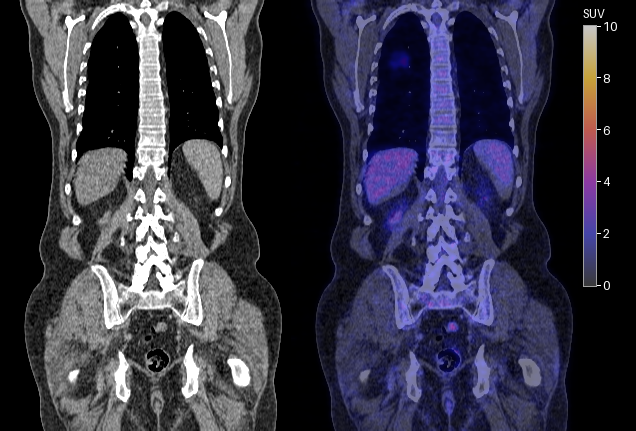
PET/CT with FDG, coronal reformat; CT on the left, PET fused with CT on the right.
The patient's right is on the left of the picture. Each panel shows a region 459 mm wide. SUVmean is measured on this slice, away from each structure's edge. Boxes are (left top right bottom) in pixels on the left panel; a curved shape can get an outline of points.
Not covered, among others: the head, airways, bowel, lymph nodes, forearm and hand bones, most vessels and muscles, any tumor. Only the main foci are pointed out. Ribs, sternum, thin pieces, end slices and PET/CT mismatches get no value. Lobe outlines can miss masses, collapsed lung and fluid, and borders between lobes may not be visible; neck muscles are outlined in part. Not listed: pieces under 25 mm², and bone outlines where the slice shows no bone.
The plane lies in the back part of the trunk.
Anatomy and uptake:
- Right kidney: (97 212 109 224)
- Liver: (73 148 125 205); mean SUV 2.5
- Lower lobe of the left lung: (164 51 222 155); mean SUV 0.6, well below the liver
- Lower lobe of the right lung: (77 66 137 179); mean SUV 0.6, well below the liver
- Upper lobe of the left lung: (162 11 207 70); mean SUV 0.5, well below the liver
- Upper lobe of the right lung: (86 13 137 93); mean SUV 0.6, well below the liver
- Spleen: (182 141 222 198); mean SUV 2.1, below the liver
- Left paraspinal muscles: (151 0 163 5)
- Right paraspinal muscles: (124 0 139 6)
- Left gluteus maximus: (237 304 264 366) and (214 399 245 430); mean SUV 0.7
- Right gluteus maximus: (48 326 72 374) and (65 399 93 430); mean SUV 0.7
- Left gluteus medius: (200 262 243 336); mean SUV 0.8
- Right gluteus medius: (56 268 100 342); mean SUV 0.8
- Left iliac bone: (183 259 203 325); mean SUV 1.7
- Left pelvic bone: (182 345 198 398); mean SUV 1.0
- Right iliac bone: (91 264 120 327); mean SUV 1.6
- Right pelvic bone: (113 350 129 402); mean SUV 1.0
- Sacrum: (117 281 187 321); mean SUV 1.6
- Left femur: (228 358 249 387); mean SUV 0.4
- Right femur: (68 371 76 381)
- Left scapula: outline 222,9 226,13 223,27 230,56 231,100 229,102 227,100 230,81 229,56 224,34 218,22 207,18 204,14 207,11 210,15 218,15; mean SUV 1.1
- Right scapula: outline 66,15 69,15 71,19 76,19 80,15 84,17 83,20 75,22 68,36 65,87 67,98 72,107 68,111 66,111 63,100 63,62 68,36 68,28 65,23; mean SUV 1.0
- Vertebrae (parts of 17 levels): (140 0 150 6) and (145 2 167 16) and (121 4 142 18) and (135 17 156 36) and (140 37 157 51) and (140 52 158 66) and (140 67 159 81) and (140 81 161 96) and (138 97 163 111) and (138 112 165 126) and (138 129 165 145) and (138 146 164 164) and (136 167 146 179) and (154 167 163 179) and (154 187 164 201) and (135 189 144 201) and outline 157,204 164,216 171,214 172,220 159,216 156,219 159,227 158,235 148,224 141,237 140,223 142,219 139,216 135,218 136,210 139,206 142,216 147,214 154,216 and (127 214 132 220) and (160 227 165 243) and (136 229 139 241) and (173 232 178 241) and (121 236 123 244) and (140 236 162 259) and outline 163,244 168,258 174,259 172,263 167,258 163,258 161,260 165,264 163,273 158,265 151,263 147,273 140,276 140,266 136,263 138,261 135,252 136,247 139,247 139,254 142,260 137,263 142,266 151,255 158,259 162,258 164,252 and (134 264 148 284) and (156 266 181 282); mean SUV 2.0
- Right ribs: outline 117,4 119,6 121,4 123,10 114,10 109,14 105,14 103,18 97,21 91,29 93,22 100,13 102,13 107,7 116,6 and (130 21 135 27) and (83 43 89 53) and (80 64 85 70) and (79 77 84 85) and (79 90 84 96) and (79 105 83 113) and (77 124 80 134) and (72 150 76 160) and (133 169 135 177) and (65 184 69 194) and (73 216 78 224)
- Left ribs: (157 19 162 23) and (197 28 206 40) and (206 49 212 55) and (211 66 215 74) and (213 81 218 89) and (216 97 220 108) and (218 118 222 130) and (222 146 226 155) and (225 176 229 186) and (215 208 221 215)